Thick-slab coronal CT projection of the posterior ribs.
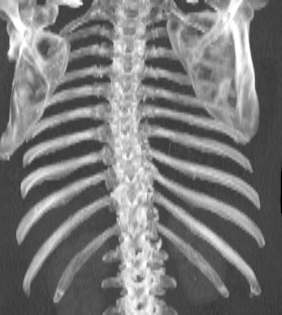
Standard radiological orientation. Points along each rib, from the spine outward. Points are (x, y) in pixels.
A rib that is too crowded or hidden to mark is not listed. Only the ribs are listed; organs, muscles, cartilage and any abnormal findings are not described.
Right 1st rib: (105, 5)
Right 2nd rib: (103, 15) (81, 21) (61, 32)
Right 3rd rib: (101, 30) (80, 34)
Right 4th rib: (100, 51) (79, 53)
Right 5th rib: (98, 71) (78, 74)
Right 6th rib: (97, 88) (76, 92) (55, 99)
Right 7th rib: (96, 111) (75, 114) (55, 120)
Right 8th rib: (97, 132) (77, 136) (57, 143)
Right 9th rib: (100, 155) (80, 161) (60, 169)
Right 10th rib: (103, 175) (83, 184) (63, 196)
Right 11th rib: (105, 200) (85, 212) (66, 229)
Right 12th rib: (108, 232) (89, 250) (70, 273)
Left 1st rib: (164, 5) (182, 13)
Left 2nd rib: (161, 15)
Left 3rd rib: (160, 31)
Left 4th rib: (159, 51)
Left 5th rib: (157, 73) (178, 77)
Left 6th rib: (155, 92) (176, 96) (196, 102)
Left 7th rib: (154, 111) (175, 114) (196, 120)
Left 8th rib: (155, 130) (177, 136) (198, 143)
Left 9th rib: (159, 155) (181, 165) (203, 172)
Left 10th rib: (161, 179) (184, 193) (205, 202)
Left 11th rib: (163, 201) (186, 219) (208, 235)
Left 12th rib: (166, 232) (189, 252) (211, 273)